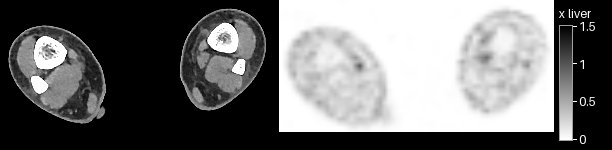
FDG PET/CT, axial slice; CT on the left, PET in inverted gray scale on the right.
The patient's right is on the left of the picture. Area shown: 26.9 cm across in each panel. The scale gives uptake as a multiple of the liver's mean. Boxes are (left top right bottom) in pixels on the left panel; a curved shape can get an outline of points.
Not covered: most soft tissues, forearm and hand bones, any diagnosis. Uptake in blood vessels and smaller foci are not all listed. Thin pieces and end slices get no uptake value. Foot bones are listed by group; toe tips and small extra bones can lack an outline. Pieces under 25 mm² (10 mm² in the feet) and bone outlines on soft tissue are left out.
Lower legs.
Structures:
Left fibula: (233 59 245 73)
Right fibula: (31 74 48 93)
Left tibia: (207 22 238 52); mean uptake 0.1 times the liver's
Right tibia: (34 36 66 69); mean uptake 0.1 times the liver's